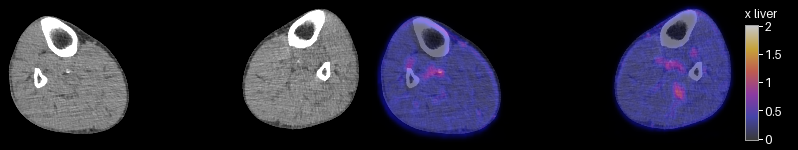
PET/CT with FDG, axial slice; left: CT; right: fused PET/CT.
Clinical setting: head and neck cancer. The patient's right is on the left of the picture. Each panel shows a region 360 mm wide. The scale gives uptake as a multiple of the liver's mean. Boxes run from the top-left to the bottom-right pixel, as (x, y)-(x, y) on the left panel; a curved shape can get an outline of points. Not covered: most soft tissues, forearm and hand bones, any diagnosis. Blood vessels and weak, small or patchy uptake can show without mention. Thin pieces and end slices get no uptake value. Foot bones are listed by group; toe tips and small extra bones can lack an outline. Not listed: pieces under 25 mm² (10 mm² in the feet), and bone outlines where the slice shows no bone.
Lower legs.
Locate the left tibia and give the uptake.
At (288, 10)-(324, 48); mean uptake 0.1 times the liver's.
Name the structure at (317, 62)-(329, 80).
Left fibula.
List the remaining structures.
Right fibula: (34, 68)-(46, 87)
Right tibia: (41, 17)-(76, 57); mean uptake 0.1 times the liver's